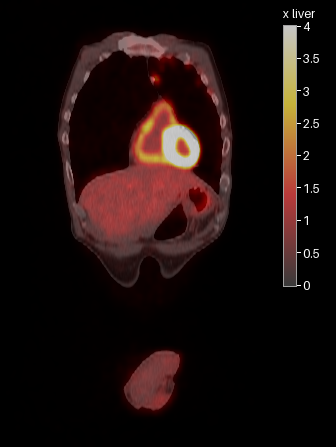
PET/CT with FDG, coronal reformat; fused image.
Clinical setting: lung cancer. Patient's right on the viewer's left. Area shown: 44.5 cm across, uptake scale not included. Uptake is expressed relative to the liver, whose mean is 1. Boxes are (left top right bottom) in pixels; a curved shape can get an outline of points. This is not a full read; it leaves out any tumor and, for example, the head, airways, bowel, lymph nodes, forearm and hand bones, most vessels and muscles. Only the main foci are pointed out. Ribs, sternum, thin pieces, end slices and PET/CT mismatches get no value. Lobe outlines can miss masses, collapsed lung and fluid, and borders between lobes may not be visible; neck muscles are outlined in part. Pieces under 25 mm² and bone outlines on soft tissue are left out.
The plane lies in the front part of the trunk.
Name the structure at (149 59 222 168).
Left upper lobe, mean uptake 0.2 times the liver's.
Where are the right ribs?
At (100 53 106 62) and (84 72 88 80) and (72 94 76 102) and (64 113 69 121) and (62 131 67 143) and (66 163 73 183).
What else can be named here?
Myocardium: outline 176,128 184,128 185,131 191,131 199,141 200,155 194,165 174,165 172,159 168,158 165,141 170,131 175,131; peak over 4 x liver, where the scale ends
Right ventricle: (136 103 179 165); mean uptake 1.7 times the liver's
Left ventricle: (173 134 196 162); mean uptake 3.0 times the liver's
Left lower lobe: (195 166 219 190)
Right upper lobe: (75 53 156 112); mean uptake 0.2 times the liver's
Left ribs: (200 75 207 83) and (211 94 217 105) and (220 116 224 127) and (222 138 229 155) and (222 175 225 177)
Stomach: (153 184 214 240); mean uptake 0.7 times the liver's
Sternum: (123 34 163 55)
Liver: (80 166 202 243); mean uptake on this slice 0.9 times the whole liver's mean
Right middle lobe: (69 109 142 168); mean uptake 0.2 times the liver's
Right lower lobe: outline 84,163 95,163 96,166 125,166 125,168 113,168 112,171 103,171 102,174 90,177 80,188 77,199 72,169 74,166 83,166; mean uptake 0.2 times the liver's
Right atrium: (128 131 134 143)
A focus of increased uptake lies in the left lung field, in or next to the left upper lobe, at (153 75 158 80); peak uptake 2.0 times the liver's mean.